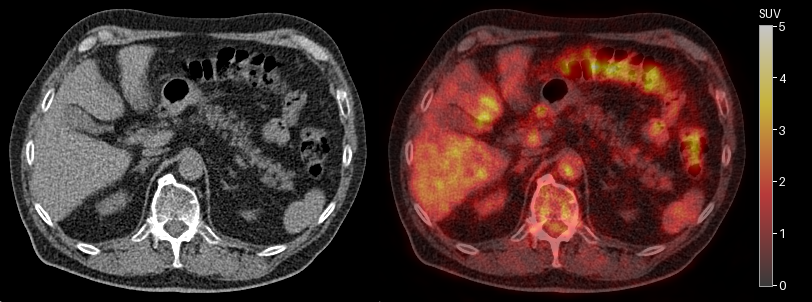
FDG PET/CT, axial slice; left: CT; right: fused PET/CT.
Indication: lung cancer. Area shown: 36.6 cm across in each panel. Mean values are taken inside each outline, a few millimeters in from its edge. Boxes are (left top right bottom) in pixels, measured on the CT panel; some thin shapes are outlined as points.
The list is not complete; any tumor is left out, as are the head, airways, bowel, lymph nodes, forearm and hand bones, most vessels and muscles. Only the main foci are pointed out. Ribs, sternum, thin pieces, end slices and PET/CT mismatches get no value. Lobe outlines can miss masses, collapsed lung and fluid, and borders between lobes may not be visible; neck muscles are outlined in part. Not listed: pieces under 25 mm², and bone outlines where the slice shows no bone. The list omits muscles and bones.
The slice passes through the abdomen.
Left adrenal: (220 177 234 190). The right adrenal is at (132 158 156 173). The gallbladder is at (63 106 100 133), mean SUV 1.2. Left kidney at (241 209 257 219). Right kidney, (95 191 127 214), mean SUV 1.8. Liver, (32 58 130 219) and (117 44 153 110) and (143 131 171 145), mean SUV 2.0. The pancreas is at outline 206,104 222,107 225,114 231,115 232,123 245,121 251,129 248,135 251,145 259,147 261,155 281,164 286,171 294,172 290,190 263,182 264,168 251,165 229,142 222,128 212,128 204,117 197,119 198,111, mean SUV 1.0. The spleen is at (283 189 324 233), mean SUV 1.7. The stomach with its contents is at (160 77 202 114), mean SUV 0.6. The aorta is at (178 149 204 179), mean SUV 2.1. IVC at (143 146 160 156). Portal or splenic vein: (126 127 151 143) and (234 154 245 166).